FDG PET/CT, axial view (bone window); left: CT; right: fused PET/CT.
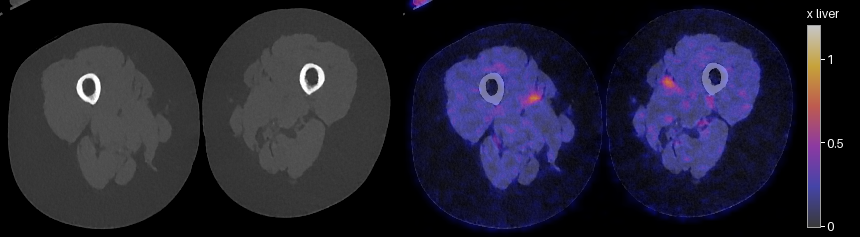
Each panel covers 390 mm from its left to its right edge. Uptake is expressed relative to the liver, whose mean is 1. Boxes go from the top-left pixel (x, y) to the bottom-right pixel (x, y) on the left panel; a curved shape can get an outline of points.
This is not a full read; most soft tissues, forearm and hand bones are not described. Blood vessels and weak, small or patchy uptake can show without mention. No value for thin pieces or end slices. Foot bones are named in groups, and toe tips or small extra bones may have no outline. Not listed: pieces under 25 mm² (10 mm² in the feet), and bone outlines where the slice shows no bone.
The slice passes through the thighs.
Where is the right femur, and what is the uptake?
At (76, 72) to (101, 105); about 0.1 x liver.
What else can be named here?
Left femur: (299, 61) to (325, 94); about 0.1 x liver